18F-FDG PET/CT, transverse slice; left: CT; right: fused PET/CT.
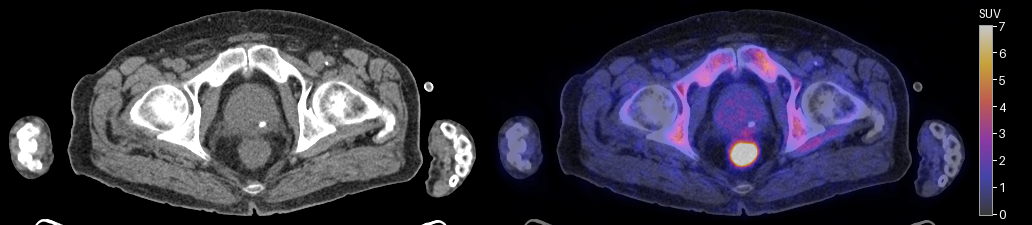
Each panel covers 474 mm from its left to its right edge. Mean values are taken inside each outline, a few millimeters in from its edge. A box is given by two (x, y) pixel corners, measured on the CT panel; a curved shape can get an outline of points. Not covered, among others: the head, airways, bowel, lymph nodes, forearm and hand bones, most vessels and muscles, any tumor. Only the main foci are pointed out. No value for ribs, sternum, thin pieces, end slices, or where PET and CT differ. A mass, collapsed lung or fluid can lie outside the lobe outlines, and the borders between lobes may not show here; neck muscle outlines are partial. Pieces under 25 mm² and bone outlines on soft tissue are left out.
Pelvis.
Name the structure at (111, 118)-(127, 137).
Right gluteus minimus.
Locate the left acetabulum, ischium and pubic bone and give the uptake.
Outline (254, 45) (273, 47) (283, 61) (296, 69) (308, 89) (305, 96) (307, 108) (333, 124) (335, 131) (307, 149) (296, 152) (300, 135) (297, 105) (302, 95) (302, 81) (293, 74) (289, 74) (285, 81) (277, 81) (265, 72) (251, 68) (248, 50); SUVmean 2.6.
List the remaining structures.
Left femur: (313, 81)-(396, 139); SUVmean 0.9
Right femur: (128, 84)-(188, 132); SUVmean 0.8
Left femoral artery: (325, 56)-(335, 66)
Coccyx or lowest sacrum: (245, 184)-(262, 192)
Left femoral vein: (308, 52)-(324, 69); SUVmean 1.0
Right hip bone: outline (237, 47) (244, 50) (244, 66) (232, 72) (218, 86) (203, 84) (196, 95) (201, 109) (198, 140) (204, 158) (181, 144) (160, 138) (194, 109) (183, 84) (207, 70) (220, 53); SUVmean 2.6
Right iliopsoas: (135, 65)-(162, 80); SUVmean 0.9
Right gluteus medius: (91, 102)-(118, 146); SUVmean 0.8
Left gluteus maximus: (272, 141)-(401, 198); SUVmean 0.8
Right gluteus maximus: (97, 149)-(230, 203); SUVmean 0.7
Right femoral vein: (172, 58)-(185, 71)
Left iliopsoas: (337, 65)-(364, 88)
Right femoral artery: (163, 59)-(171, 66)
Further areas of uptake in the abdomen or pelvis: (241, 141)-(268, 166); peak above SUV 7, the top of the scale.